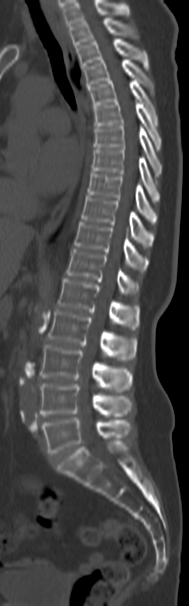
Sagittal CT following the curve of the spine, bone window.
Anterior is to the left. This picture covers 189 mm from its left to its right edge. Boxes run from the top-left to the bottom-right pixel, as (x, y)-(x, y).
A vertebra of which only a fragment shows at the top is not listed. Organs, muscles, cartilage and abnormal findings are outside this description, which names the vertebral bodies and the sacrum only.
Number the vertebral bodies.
Vertebral levels from the top down:
- T1: (63, 6)-(82, 23)
- T2: (69, 24)-(91, 43)
- T3: (78, 45)-(99, 64)
- T4: (85, 63)-(107, 83)
- T5: (91, 84)-(115, 104)
- T6: (94, 105)-(121, 125)
- T7: (94, 128)-(124, 146)
- T8: (94, 153)-(123, 172)
- T9: (89, 175)-(121, 197)
- T10: (83, 199)-(116, 221)
- T11: (75, 225)-(110, 248)
- T12: (67, 252)-(104, 277)
- L1: (58, 280)-(96, 308)
- L2: (50, 312)-(88, 341)
- L3: (41, 345)-(80, 377)
- L4: (41, 384)-(77, 413)
- L5: (44, 419)-(80, 451)
- Sacrum and coccyx: (56, 444)-(166, 581)